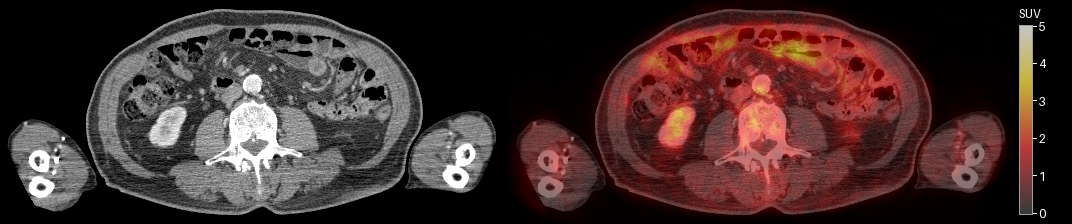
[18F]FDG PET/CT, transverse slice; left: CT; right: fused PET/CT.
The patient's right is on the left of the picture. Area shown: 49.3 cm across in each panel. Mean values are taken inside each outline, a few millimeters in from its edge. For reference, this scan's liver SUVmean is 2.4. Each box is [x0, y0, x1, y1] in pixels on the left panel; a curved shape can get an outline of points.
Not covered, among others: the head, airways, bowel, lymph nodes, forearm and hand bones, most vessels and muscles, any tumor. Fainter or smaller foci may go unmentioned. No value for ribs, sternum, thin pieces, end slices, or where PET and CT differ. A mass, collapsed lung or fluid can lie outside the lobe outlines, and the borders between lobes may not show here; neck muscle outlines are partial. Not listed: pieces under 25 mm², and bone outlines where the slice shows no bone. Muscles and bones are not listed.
The slice passes through the abdomen.
On this slice:
Right kidney: [149, 107, 186, 147]; SUVmean 2.5, similar to the liver
Aorta: [243, 74, 260, 92]; SUVmean 2.1, similar to the liver
Inferior vena cava: [221, 85, 242, 103]; SUVmean 1.7, below the liver